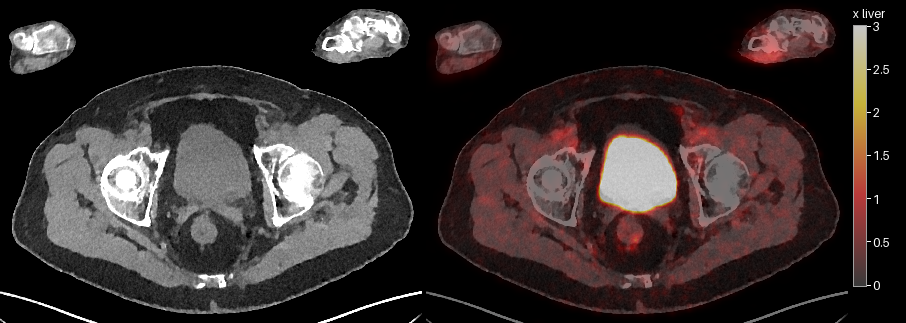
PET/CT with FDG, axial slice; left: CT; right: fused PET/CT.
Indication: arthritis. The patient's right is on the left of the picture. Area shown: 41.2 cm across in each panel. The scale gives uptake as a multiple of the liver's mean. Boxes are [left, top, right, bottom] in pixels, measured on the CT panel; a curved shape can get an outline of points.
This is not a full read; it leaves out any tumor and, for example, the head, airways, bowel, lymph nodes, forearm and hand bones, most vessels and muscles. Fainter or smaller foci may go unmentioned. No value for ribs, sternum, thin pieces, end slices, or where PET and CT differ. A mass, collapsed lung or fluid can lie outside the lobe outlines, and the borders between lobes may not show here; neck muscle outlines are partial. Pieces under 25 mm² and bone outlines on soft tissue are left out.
Pelvis.
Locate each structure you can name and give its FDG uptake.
The urinary bladder is at [174, 125, 250, 202], peak over 3 x liver, where the scale ends. The left external iliac or femoral artery is at [280, 123, 291, 134]. Right external iliac or femoral artery at [126, 129, 135, 139]. Left external iliac or femoral vein: [264, 128, 279, 143]. Right external iliac or femoral vein: [138, 134, 151, 147]. Left gluteus maximus outline 364,206 371,209 371,222 359,239 326,248 268,279 249,280 244,277 258,258 310,223: mean uptake 0.3 times the liver's. Right gluteus maximus outline 50,212 70,223 100,229 133,248 148,252 179,271 182,282 164,285 111,260 59,244 50,231: mean uptake 0.3 times the liver's. The left gluteus medius is at [332, 164, 366, 213], mean uptake 0.3 times the liver's. Right gluteus medius [47, 164, 95, 225]: mean uptake 0.4 times the liver's. The left gluteus minimus is at [323, 146, 348, 202], mean uptake 0.4 times the liver's. The right gluteus minimus is at [78, 164, 109, 213], mean uptake 0.3 times the liver's. The left iliopsoas is at [284, 122, 326, 147], mean uptake 0.3 times the liver's. Right iliopsoas [87, 131, 135, 153]: mean uptake 0.4 times the liver's. Left hip bone around the acetabulum [253, 143, 313, 227]: mean uptake 0.2 times the liver's. Right ilium and acetabulum [101, 147, 169, 227]: mean uptake 0.1 times the liver's. Coccyx or lowest sacrum at [197, 274, 232, 287]. Left femur [277, 151, 324, 198]: mean uptake 0.1 times the liver's. Right femur: [113, 170, 138, 192].